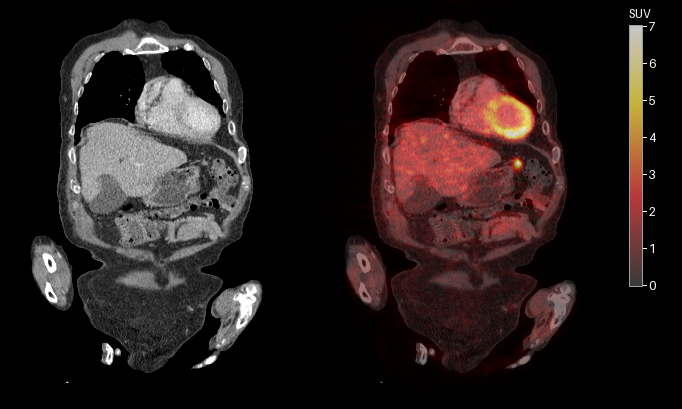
PET/CT with FDG, coronal reformat; CT on the left, PET fused with CT on the right.
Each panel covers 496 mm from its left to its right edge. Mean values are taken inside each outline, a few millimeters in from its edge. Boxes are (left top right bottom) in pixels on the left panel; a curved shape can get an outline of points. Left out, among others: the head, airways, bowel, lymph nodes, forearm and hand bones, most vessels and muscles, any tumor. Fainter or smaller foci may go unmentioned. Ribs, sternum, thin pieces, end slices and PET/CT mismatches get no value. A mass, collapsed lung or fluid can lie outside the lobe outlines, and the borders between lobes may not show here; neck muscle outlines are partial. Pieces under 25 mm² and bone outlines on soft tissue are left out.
The plane lies in the front part of the trunk.
| Structure | Location | Uptake |
|---|---|---|
| gallbladder | (90 175 126 212) | SUVmean 1.0, below the liver |
| liver | (79 121 186 201) | SUVmean 2.1 |
| right lower lobe | (75 98 118 138) | SUVmean 0.5, well below the liver |
| right middle lobe | (79 83 142 122) | SUVmean 0.5, well below the liver |
| left upper lobe | (161 49 222 111) | SUVmean 0.5, well below the liver |
| right upper lobe | (85 51 144 87) | SUVmean 0.4, well below the liver |
| stomach | (142 166 198 206) | SUVmean 1.0, below the liver |
| myocardium | (176 94 219 138) | SUVmean 4.4, well above the liver |
| right atrium | (133 87 150 120) | SUVmean 1.6, below the liver |
| left ventricle | (186 101 214 132) | SUVmean 3.0, above the liver |
| right ventricle | (145 78 188 137) | SUVmean 2.2, similar to the liver |
| sternum | (135 38 166 53) | - |
| right ribs | (96 54 103 59) and (85 73 91 82) and (78 88 83 95) and (74 103 77 113) and (70 126 73 133) and (69 148 74 162) and (71 181 78 192) | - |
| left ribs | (187 45 191 49) and (203 58 209 68) and (214 81 219 91) and (222 99 227 111) and (228 121 234 133) and (239 146 245 155) | - |